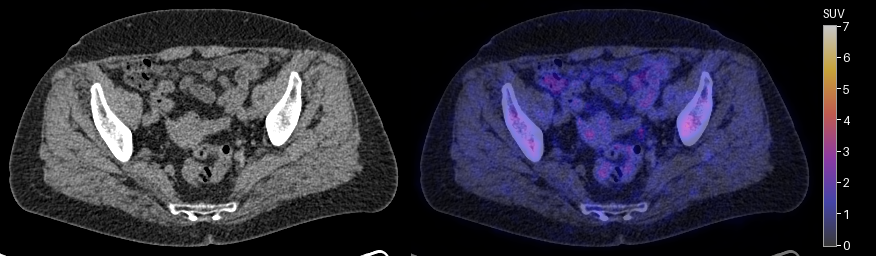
[18F]FDG PET/CT, transverse slice; left: CT; right: fused PET/CT.
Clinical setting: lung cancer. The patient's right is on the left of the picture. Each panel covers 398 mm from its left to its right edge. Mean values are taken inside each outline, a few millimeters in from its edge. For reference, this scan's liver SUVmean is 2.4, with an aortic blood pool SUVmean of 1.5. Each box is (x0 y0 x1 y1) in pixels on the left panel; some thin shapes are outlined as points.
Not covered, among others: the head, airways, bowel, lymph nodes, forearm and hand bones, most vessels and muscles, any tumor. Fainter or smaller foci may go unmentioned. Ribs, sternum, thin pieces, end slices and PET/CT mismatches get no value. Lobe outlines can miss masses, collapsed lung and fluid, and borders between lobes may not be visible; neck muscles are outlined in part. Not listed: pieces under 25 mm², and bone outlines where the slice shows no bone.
Pelvis.
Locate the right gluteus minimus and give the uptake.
At (72 83 106 151); mean SUV 0.6.
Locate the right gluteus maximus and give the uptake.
Outline 44,149 51,150 67,163 119,179 121,183 146,193 165,207 168,217 162,222 150,222 117,206 90,202 56,188 44,172; mean SUV 0.5.
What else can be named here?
Right iliopsoas muscle: outline 89,67 100,70 112,83 139,98 140,111 134,122 124,123 110,108 100,84 87,75; mean SUV 0.9
Left gluteus minimus: (295 70 322 135); mean SUV 0.6
Right external iliac artery: (143 112 149 125)
Left external iliac artery: (247 106 256 117)
Sacrum: (169 203 236 220)
Left iliac bone: (266 72 300 145); mean SUV 1.8
Right iliac bone: (90 84 131 162); mean SUV 1.8
Left external iliac vein: (238 107 251 120)
Left iliopsoas muscle: outline 298,53 305,56 305,65 289,73 285,89 276,103 268,111 260,111 253,103 252,90; mean SUV 1.0
Right gluteus medius: (46 86 109 168); mean SUV 0.7
Left gluteus maximus: (243 138 357 215); mean SUV 0.6
Right iliac vein: (150 112 159 122)
Left gluteus medius: (289 67 351 157); mean SUV 0.7